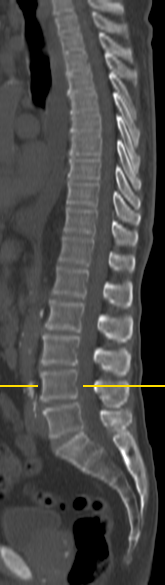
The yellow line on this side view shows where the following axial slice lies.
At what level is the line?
Level: L4.
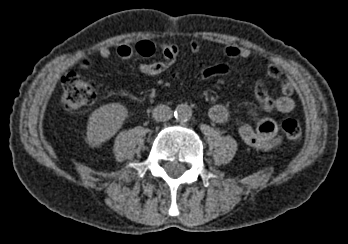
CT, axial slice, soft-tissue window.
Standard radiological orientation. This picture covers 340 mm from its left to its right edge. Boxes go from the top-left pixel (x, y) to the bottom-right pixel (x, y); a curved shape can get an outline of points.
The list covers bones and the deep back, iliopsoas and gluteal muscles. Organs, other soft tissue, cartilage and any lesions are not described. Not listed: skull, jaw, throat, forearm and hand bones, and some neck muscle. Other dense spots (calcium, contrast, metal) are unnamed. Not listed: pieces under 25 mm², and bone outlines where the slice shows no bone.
Labeled structures:
L4 vertebra: outline (170, 127) (187, 128) (197, 134) (204, 172) (214, 176) (207, 177) (206, 186) (200, 173) (192, 181) (178, 185) (175, 190) (177, 215) (168, 212) (171, 190) (167, 182) (161, 176) (153, 175) (150, 169) (141, 176) (135, 167) (130, 166) (130, 163) (143, 163) (158, 134)
Left deep back muscles: (181, 184) to (238, 223)
Right deep back muscles: (107, 177) to (169, 223)
Left psoas: (204, 128) to (235, 164)
Right psoas: (113, 127) to (147, 159)